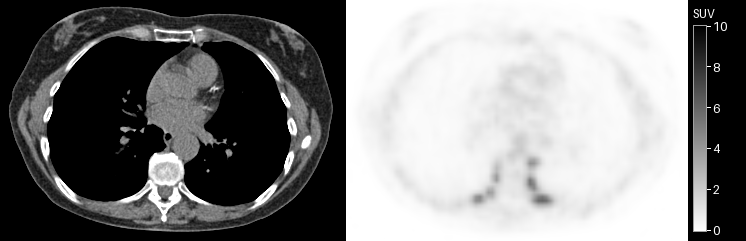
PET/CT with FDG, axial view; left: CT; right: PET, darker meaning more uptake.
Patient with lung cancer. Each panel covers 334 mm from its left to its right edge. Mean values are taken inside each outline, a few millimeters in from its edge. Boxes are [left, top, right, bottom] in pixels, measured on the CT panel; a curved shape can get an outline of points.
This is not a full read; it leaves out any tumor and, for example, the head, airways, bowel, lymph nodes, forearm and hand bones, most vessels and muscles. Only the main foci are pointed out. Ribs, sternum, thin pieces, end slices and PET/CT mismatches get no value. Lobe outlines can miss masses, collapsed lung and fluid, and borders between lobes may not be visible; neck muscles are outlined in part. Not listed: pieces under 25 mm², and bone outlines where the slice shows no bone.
Chest.
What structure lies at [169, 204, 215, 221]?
Left deep back muscles, SUVmean 0.7.
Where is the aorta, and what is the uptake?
At [160, 71, 193, 97] and [172, 133, 199, 161]; SUVmean 1.1.
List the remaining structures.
Right atrium: [146, 70, 161, 98]
Right upper lobe: [100, 38, 185, 67]
Left scapula: [302, 137, 310, 147]
Left atrium: [152, 102, 205, 132]; SUVmean 1.0
Vertebrae (parts of two levels): outline 171,153 181,162 182,177 173,184 156,183 149,177 149,162 154,155 164,156 and [149, 187, 159, 198] and [169, 188, 179, 198] and [148, 198, 179, 214]
Sternum: [153, 29, 193, 40]
Right ribs: [65, 48, 87, 70] and [51, 82, 59, 95] and [43, 107, 51, 121] and [42, 138, 48, 160] and [55, 178, 78, 201] and [123, 182, 150, 202]
Junction of the right ventricular outflow tract and the main pulmonary artery: [186, 55, 216, 84]; SUVmean 1.0
Right lower lobe: [48, 118, 164, 200]; SUVmean 0.3
Left upper lobe: [203, 42, 285, 129]; SUVmean 0.3
Right deep back muscles: [126, 202, 159, 220]; SUVmean 0.9
Left ribs: [260, 58, 278, 80] and [282, 93, 288, 107] and [288, 119, 296, 135] and [285, 151, 292, 174] and [179, 183, 205, 204] and [248, 185, 275, 209]
Right middle lobe: [51, 44, 156, 124]; SUVmean 0.3
Left lower lobe: [185, 122, 288, 204]; SUVmean 0.4 away from the foci
Focal uptake at the edge of the left lower lobe, at [180, 174, 207, 205]: peak SUV 6.0 in this picture. There is a focus of increased uptake in the chest, right of the midline, next to the right lower lobe and the right deep back muscles (peak SUV 4.6 in this picture), at [127, 192, 148, 203]. There is a focus of increased uptake in the chest, right of the midline, next to the right lower lobe and the spine (peak SUV 3.9 in this picture), at [147, 173, 152, 182]. A focus of increased uptake lies at the edge of the left lower lobe, at [183, 165, 190, 169]; peak SUV 3.6 in this picture. At the edge of a vertebra, degenerative change or muscle can take up FDG; infection, inflammation or a tumor can look the same.